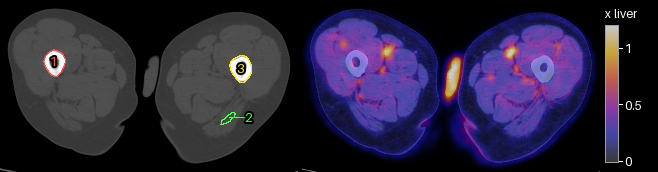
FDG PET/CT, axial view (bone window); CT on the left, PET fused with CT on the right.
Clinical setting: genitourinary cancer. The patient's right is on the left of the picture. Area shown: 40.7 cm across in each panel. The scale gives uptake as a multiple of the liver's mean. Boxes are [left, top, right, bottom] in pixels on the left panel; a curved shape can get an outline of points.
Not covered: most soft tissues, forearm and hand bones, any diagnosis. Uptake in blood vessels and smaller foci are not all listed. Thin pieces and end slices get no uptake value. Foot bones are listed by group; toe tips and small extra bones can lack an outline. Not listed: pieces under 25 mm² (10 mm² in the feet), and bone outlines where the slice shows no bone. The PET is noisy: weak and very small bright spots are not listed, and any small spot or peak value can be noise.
Thighs.
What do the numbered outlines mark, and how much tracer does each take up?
1: right femur, mean uptake 0.3 times the liver's
2: left gluteus maximus
3: left femur, mean uptake 0.2 times the liver's